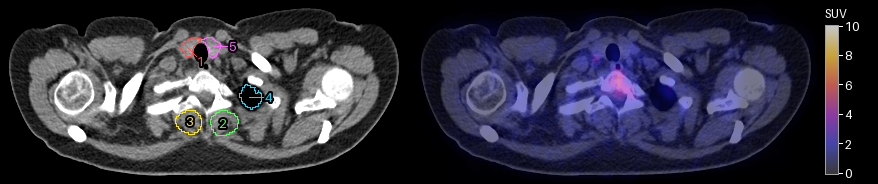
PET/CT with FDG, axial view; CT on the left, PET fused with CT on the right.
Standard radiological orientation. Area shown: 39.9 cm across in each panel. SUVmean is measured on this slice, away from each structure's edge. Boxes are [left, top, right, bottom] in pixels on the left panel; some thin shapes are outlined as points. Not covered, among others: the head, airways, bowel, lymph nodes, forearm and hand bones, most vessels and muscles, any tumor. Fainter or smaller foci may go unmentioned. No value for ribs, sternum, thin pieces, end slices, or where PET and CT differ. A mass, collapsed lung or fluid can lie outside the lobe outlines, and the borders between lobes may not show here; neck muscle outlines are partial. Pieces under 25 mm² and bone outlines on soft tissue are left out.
The slice passes through the thoracic inlet.
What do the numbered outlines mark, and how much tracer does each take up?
1: right thyroid lobe
2: left deep back muscles, SUVmean 1.2
3: right deep back muscles, SUVmean 1.4
4: left upper lobe
5: left thyroid lobe, SUVmean 1.5
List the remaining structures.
Left clavicle: [251, 53, 270, 72]
Right clavicle: outline 138,73 141,74 141,78 131,101 122,111 114,113 125,86; SUVmean 0.9
Left humerus: [320, 68, 352, 102]; SUVmean 0.6
Right humerus: [54, 71, 94, 116]; SUVmean 0.8
Left scapula: [296, 89, 337, 112] and [318, 120, 331, 142]; SUVmean 1.4
Right scapula: [86, 84, 115, 115] and [67, 125, 85, 141]; SUVmean 1.2
Vertebrae (parts of two levels): [188, 72, 218, 91] and [207, 92, 230, 112] and [175, 96, 198, 112]
Right ribs: [155, 79, 186, 92] and [148, 95, 183, 114]
Left ribs: [248, 76, 261, 84] and [222, 86, 231, 94] and [267, 98, 280, 107]
There is a focus of increased uptake at the edge of the spine (peak SUV 4.9 in this picture), at [202, 69, 219, 95]. At the edge of a vertebra, degenerative change or muscle can take up FDG; infection, inflammation or a tumor can look the same.